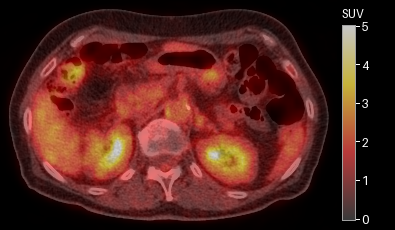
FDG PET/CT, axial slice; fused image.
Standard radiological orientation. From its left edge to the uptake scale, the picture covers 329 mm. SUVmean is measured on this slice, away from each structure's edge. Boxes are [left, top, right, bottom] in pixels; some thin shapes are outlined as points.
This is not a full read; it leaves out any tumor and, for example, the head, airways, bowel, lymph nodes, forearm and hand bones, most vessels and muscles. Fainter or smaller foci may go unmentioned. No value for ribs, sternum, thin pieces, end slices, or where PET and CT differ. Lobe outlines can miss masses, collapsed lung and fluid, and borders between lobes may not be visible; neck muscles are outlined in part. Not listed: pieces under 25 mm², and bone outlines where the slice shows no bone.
The slice passes through the abdomen.
The left adrenal is at [195, 116, 203, 129]. Left kidney [197, 135, 257, 183]: mean SUV 2.7. Right kidney [83, 125, 131, 178]: mean SUV 3.1. Liver [34, 90, 80, 174] and [163, 42, 197, 49]: mean SUV 2.5. The pancreas is at [129, 79, 167, 103] and [192, 75, 214, 92], mean SUV 2.0. Spleen, [271, 122, 302, 177], mean SUV 2.0. Stomach with its contents [148, 47, 225, 86]: mean SUV 1.2. Aorta [164, 99, 190, 121]: mean SUV 2.2. IVC: [124, 105, 150, 117]. Left paraspinal muscles [174, 178, 227, 208]: mean SUV 0.9. Right paraspinal muscles, [106, 179, 160, 206], mean SUV 1.0. The vertebrae (parts of two levels) are at [138, 119, 179, 155] and [146, 165, 154, 178] and [152, 170, 179, 200], mean SUV 1.3. The right ribs are at [41, 58, 56, 75] and [24, 107, 30, 132] and [43, 161, 62, 180] and [121, 169, 135, 179] and [87, 189, 105, 194]. The left ribs are at [285, 61, 296, 77] and [306, 98, 313, 117] and [281, 158, 300, 178] and [190, 163, 202, 177] and [229, 192, 247, 197].
Increased uptake in or close to the left kidney lies at [208, 151, 221, 159]; peak above the display maximum of SUV 5. Increased uptake in or close to the right kidney lies at [107, 139, 122, 162]; peak above the display maximum of SUV 5.